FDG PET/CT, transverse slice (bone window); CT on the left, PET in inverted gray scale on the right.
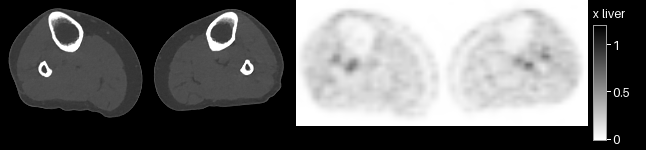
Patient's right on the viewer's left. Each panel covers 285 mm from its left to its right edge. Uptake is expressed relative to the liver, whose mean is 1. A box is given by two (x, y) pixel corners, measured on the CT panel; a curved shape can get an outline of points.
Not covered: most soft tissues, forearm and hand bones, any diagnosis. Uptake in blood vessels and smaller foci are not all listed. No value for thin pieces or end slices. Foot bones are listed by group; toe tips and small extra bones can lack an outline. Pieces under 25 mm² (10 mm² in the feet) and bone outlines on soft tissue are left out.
Lower legs.
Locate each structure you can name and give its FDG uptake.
Structures:
- Left fibula: (240, 60)-(253, 74)
- Right fibula: (37, 60)-(52, 77)
- Left tibia: (206, 11)-(239, 51); mean uptake 0.1 times the liver's
- Right tibia: (48, 11)-(84, 53); mean uptake 0.1 times the liver's